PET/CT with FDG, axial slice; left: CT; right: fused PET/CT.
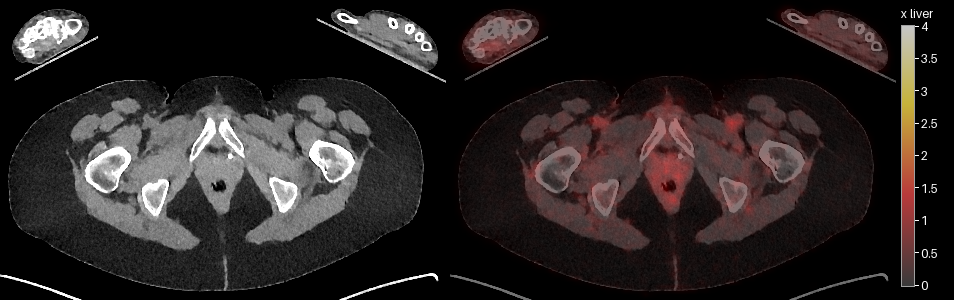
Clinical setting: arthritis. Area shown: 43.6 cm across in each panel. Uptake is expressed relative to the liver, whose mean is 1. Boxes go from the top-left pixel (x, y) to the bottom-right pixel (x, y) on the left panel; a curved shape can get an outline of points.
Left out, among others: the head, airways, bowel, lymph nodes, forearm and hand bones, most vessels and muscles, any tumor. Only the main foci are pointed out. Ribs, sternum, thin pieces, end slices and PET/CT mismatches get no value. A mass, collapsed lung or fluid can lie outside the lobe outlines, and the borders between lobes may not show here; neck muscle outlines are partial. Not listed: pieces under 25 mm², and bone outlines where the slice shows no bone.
Pelvic level.
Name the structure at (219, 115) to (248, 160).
Left pubic bone, mean uptake 0.5 times the liver's.
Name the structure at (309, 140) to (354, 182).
Left femur, mean uptake 0.2 times the liver's.
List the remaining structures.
Right iliopsoas: (114, 125) to (139, 146); mean uptake 0.2 times the liver's
Right gluteus maximus: outline (85, 189) (127, 205) (142, 215) (173, 222) (193, 236) (193, 245) (178, 248) (111, 225) (86, 208) (81, 198); mean uptake 0.3 times the liver's
Right femur: (86, 146) to (131, 193); mean uptake 0.2 times the liver's
Right pubic bone: outline (209, 117) (214, 120) (214, 134) (197, 156) (189, 162) (193, 143) (203, 131)
Left gluteus maximus: outline (343, 184) (350, 185) (351, 189) (344, 206) (307, 231) (261, 243) (252, 238) (252, 233) (266, 222) (290, 215) (306, 202); mean uptake 0.2 times the liver's
Left ischium: (269, 177) to (297, 213); mean uptake 0.3 times the liver's
Right ischium: (141, 180) to (168, 216); mean uptake 0.4 times the liver's
Left iliopsoas: (297, 121) to (321, 141); mean uptake 0.2 times the liver's